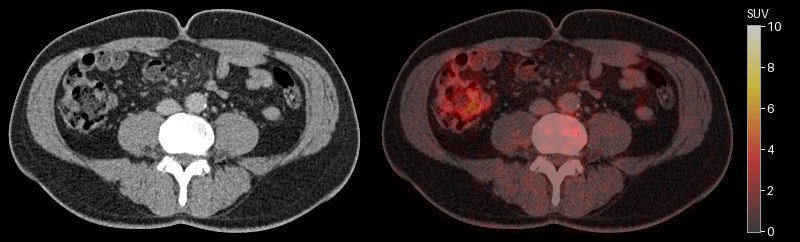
[18F]FDG PET/CT, transverse slice; CT on the left, PET fused with CT on the right.
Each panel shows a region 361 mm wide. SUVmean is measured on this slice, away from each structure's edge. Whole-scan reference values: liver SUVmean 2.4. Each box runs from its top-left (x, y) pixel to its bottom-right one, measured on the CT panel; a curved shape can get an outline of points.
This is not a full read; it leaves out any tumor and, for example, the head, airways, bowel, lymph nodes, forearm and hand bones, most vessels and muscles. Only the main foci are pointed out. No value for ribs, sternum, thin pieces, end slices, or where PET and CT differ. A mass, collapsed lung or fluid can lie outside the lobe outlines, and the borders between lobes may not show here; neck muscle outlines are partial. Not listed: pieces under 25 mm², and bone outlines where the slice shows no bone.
Abdomen.
[{"structure": "aorta", "location": "(184, 93) to (206, 112)", "uptake": "mean SUV 1.4, below the liver"}, {"structure": "IVC", "location": "(156, 99) to (179, 113)", "uptake": "mean SUV 1.2, below the liver"}, {"structure": "left paraspinal muscles", "location": "(190, 170) to (248, 215)", "uptake": "mean SUV 0.9"}, {"structure": "right paraspinal muscles", "location": "(121, 168) to (175, 212)", "uptake": "mean SUV 1.0"}, {"structure": "left psoas muscle", "location": "(215, 113) to (255, 152)", "uptake": "mean SUV 0.9"}, {"structure": "right psoas muscle", "location": "(120, 111) to (160, 152)", "uptake": "mean SUV 0.9"}, {"structure": "vertebrae (parts of two levels)", "location": "(160, 113) to (214, 153) and (158, 157) to (169, 169) and (200, 160) to (209, 172) and outline (170, 162) (177, 163) (183, 173) (192, 163) (199, 163) (202, 168) (200, 173) (193, 173) (186, 182) (186, 199) (183, 204) (180, 203) (180, 182) (166, 170)", "uptake": "mean SUV 2.2"}]
Further areas of uptake in the abdomen or pelvis: (91, 93) to (106, 114); SUV up to 5.0 here.